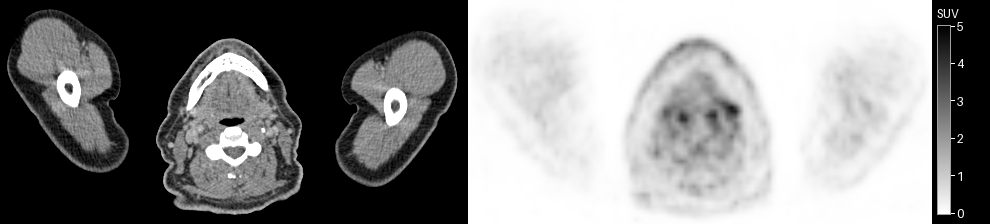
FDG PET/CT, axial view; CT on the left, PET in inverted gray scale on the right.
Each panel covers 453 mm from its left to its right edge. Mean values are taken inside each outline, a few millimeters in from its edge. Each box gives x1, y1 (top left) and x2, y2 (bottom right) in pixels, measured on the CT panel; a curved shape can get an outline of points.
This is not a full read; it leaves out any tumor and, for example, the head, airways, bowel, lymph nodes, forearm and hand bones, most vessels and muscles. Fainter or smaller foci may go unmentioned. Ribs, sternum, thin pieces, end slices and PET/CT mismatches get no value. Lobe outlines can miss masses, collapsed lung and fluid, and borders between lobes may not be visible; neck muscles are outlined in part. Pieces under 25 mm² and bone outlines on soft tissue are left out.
Level of the middle cervical spine.
Structures:
Left humerus: x1=384 y1=87 x2=406 y2=124; mean SUV 1.0
Right humerus: x1=57 y1=68 x2=79 y2=106; mean SUV 0.7
Cervical vertebrae (parts of two levels): x1=225 y1=127 x2=241 y2=135 and outline 222,134 231,144 238,142 245,134 247,144 256,142 261,150 256,155 248,153 238,164 229,163 221,157 209,157 206,150 211,145 221,147 222,152 234,161 245,153 248,147 245,144 220,144
A focus of increased uptake lies at the level of the middle of the neck, left of the midline, in front of the spine, at x1=254 y1=102 x2=269 y2=115; SUV up to 4.6 here. Focal uptake at the level of the middle of the neck, near the midline, in front of the spine, at x1=239 y1=111 x2=248 y2=121: SUV up to 4.1 here. A focus of increased uptake lies at the level of the middle of the neck, right of the midline, in front of the spine, at x1=211 y1=112 x2=219 y2=122; SUV up to 4.1 here.